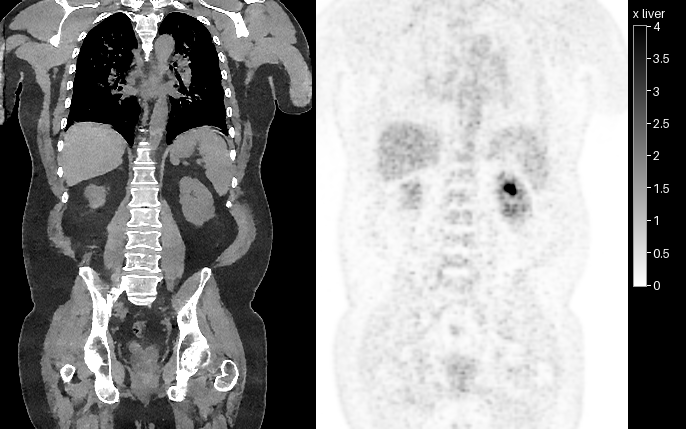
18F-FDG PET/CT, coronal view; left: CT; right: PET, darker meaning more uptake.
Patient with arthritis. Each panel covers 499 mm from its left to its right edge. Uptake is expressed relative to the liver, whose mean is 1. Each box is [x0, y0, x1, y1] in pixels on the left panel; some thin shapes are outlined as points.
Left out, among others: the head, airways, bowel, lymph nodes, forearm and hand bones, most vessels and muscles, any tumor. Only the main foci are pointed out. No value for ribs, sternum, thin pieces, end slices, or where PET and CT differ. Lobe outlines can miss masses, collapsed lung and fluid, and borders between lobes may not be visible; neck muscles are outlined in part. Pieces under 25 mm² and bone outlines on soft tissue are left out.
The plane lies in the back part of the trunk.
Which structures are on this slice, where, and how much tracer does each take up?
[{"structure": "left kidney", "location": "[180, 176, 214, 225]", "uptake": "mean uptake 1.9 times the liver's"}, {"structure": "right kidney", "location": "[83, 184, 106, 209]"}, {"structure": "liver", "location": "[61, 120, 125, 185]", "uptake": "here 1.0 times the whole liver's mean"}, {"structure": "left lower lobe", "location": "[166, 78, 228, 142]", "uptake": "mean uptake 0.3 times the liver's"}, {"structure": "right lower lobe", "location": "[65, 68, 139, 143] and [113, 60, 130, 70]", "uptake": "mean uptake 0.3 times the liver's"}, {"structure": "left upper lobe", "location": "[159, 11, 223, 97]", "uptake": "mean uptake 0.2 times the liver's"}, {"structure": "right upper lobe", "location": "[76, 13, 135, 72]", "uptake": "mean uptake 0.3 times the liver's"}, {"structure": "spleen", "location": "[170, 125, 231, 194]", "uptake": "mean uptake 0.8 times the liver's"}, {"structure": "stomach", "location": "[179, 146, 192, 157]"}, {"structure": "aorta", "location": "[147, 93, 167, 152] and [154, 34, 174, 72]", "uptake": "mean uptake 0.8 times the liver's"}, {"structure": "pulmonary artery", "location": "[185, 69, 190, 80]"}, {"structure": "left gluteus maximus", "location": "[227, 396, 235, 410]"}, {"structure": "right gluteus maximus", "location": "outline 65,301 68,301 69,307 64,317 58,321 51,358 51,372 55,378 57,388 64,398 69,401 72,409 69,418 62,420 58,418 49,399 46,384 45,351 57,311", "uptake": "mean uptake 0.3 times the liver's"}, {"structure": "left gluteus medius", "location": "[200, 278, 237, 355]", "uptake": "mean uptake 0.3 times the liver's"}, {"structure": "right gluteus medius", "location": "[53, 276, 89, 363]", "uptake": "mean uptake 0.3 times the liver's"}, {"structure": "left gluteus minimus", "location": "outline 197,306 199,306 203,314 207,327 219,344 220,354 214,354 200,329 200,325 197,323", "uptake": "mean uptake 0.3 times the liver's"}, {"structure": "right gluteus minimus", "location": "[77, 331, 87, 355]"}, {"structure": "left psoas", "location": "[160, 201, 182, 280]", "uptake": "mean uptake 0.2 times the liver's"}, {"structure": "left iliopsoas", "location": "[174, 276, 196, 305]", "uptake": "mean uptake 0.2 times the liver's"}, {"structure": "right psoas", "location": "[106, 196, 128, 277]", "uptake": "mean uptake 0.2 times the liver's"}, {"structure": "right iliacus", "location": "[94, 273, 102, 288]"}, {"structure": "left ilium, acetabulum and ischium", "location": "outline 205,266 210,269 210,274 196,301 195,315 198,329 206,338 207,348 196,354 195,372 190,374 179,385 182,390 181,399 171,399 166,393 166,386 178,385 178,381 175,378 177,375 177,349 180,339 178,315 183,306 196,292", "uptake": "mean uptake 0.4 times the liver's"}, {"structure": "right ilium, acetabulum and ischium", "location": "[79, 266, 118, 403]", "uptake": "mean uptake 0.4 times the liver's"}, {"structure": "sacrum", "location": "[128, 296, 153, 303] and [108, 296, 109, 303]"}, {"structure": "left femur", "location": "[214, 359, 237, 390] and [192, 346, 209, 367]", "uptake": "mean uptake 0.2 times the liver's"}, {"structure": "right femur", "location": "[60, 364, 74, 382]", "uptake": "mean uptake 0.2 times the liver's"}, {"structure": "left scapula", "location": "outline 211,6 239,11 248,33 238,37 233,19 223,10 and [245, 0, 262, 2]", "uptake": "mean uptake 0.3 times the liver's"}, {"structure": "right scapula", "location": "outline 56,0 65,0 66,3 71,6 78,6 80,4 97,4 80,5 79,7 70,10 62,20 59,38 57,39 57,44 55,45 52,44 49,40 51,39 51,36 57,32 58,25 60,24 63,17 63,8 59,3 56,2", "uptake": "mean uptake 0.3 times the liver's"}, {"structure": "vertebrae (parts of 11 levels)", "location": "[121, 0, 141, 7] and [152, 0, 171, 7] and [147, 11, 153, 14] and [135, 15, 157, 32] and [138, 33, 154, 45] and [143, 46, 151, 52] and [135, 148, 151, 162] and [132, 166, 156, 183] and [129, 188, 158, 204] and [126, 208, 160, 225] and [126, 230, 160, 248] and [122, 251, 159, 270] and [121, 274, 159, 294]", "uptake": "mean uptake 0.6 times the liver's"}, {"structure": "right ribs", "location": "[94, 13, 112, 22] and [126, 13, 134, 20] and [79, 31, 85, 40] and [72, 48, 79, 58] and [69, 65, 74, 73] and [68, 81, 71, 88] and [65, 99, 69, 107] and [61, 119, 65, 128] and [58, 141, 62, 150] and [58, 168, 62, 175] and [62, 191, 67, 202]"}, {"structure": "left ribs", "location": "[172, 1, 182, 8] and [158, 13, 162, 20] and [197, 16, 208, 23] and [213, 36, 218, 44] and [218, 53, 223, 62] and [221, 70, 226, 78] and [225, 89, 229, 95] and [227, 108, 231, 115] and [229, 128, 232, 137] and [230, 150, 234, 159] and [232, 178, 235, 185] and [226, 201, 229, 207]"}]
On PET there is increased uptake at [186, 181, 201, 197], [189, 205, 193, 210] and [196, 209, 198, 212], in or next to the left kidney (highest among them: peak above 4 times the liver's mean, the top of the scale).